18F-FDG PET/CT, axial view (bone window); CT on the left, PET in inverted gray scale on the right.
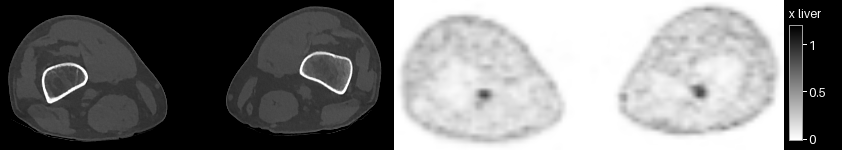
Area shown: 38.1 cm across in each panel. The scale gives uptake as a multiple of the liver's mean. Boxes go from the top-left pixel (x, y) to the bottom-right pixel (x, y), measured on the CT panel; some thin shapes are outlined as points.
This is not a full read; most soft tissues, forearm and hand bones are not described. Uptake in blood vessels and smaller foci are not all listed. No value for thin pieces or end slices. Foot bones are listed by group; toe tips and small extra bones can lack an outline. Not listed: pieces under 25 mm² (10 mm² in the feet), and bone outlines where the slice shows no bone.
Thighs.
Left femur (299, 51) to (353, 94): mean uptake 0.1 times the liver's. Right femur (41, 61) to (87, 102): mean uptake 0.1 times the liver's.